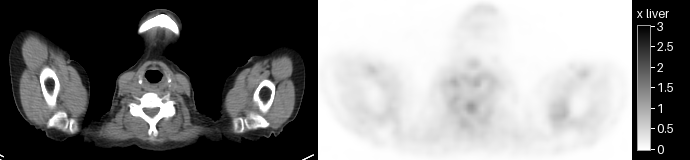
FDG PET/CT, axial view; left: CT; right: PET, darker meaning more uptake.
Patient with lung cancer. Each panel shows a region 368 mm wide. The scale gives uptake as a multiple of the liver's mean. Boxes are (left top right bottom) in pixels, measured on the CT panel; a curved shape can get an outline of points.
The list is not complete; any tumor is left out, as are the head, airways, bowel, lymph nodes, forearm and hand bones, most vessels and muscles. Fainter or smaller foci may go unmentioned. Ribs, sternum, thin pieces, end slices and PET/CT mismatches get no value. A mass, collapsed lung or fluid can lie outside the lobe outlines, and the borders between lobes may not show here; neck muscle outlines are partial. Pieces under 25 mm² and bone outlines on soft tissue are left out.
Level of the middle cervical spine.
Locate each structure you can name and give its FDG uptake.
[{"structure": "left paraspinal muscles (part)", "location": "(158 120 176 138)", "uptake": "about 0.5 x liver"}, {"structure": "right paraspinal muscles (part)", "location": "(126 119 145 136)", "uptake": "about 0.5 x liver"}, {"structure": "left clavicle", "location": "(235 120 243 130)"}, {"structure": "right clavicle", "location": "(69 121 75 129)"}, {"structure": "left humerus", "location": "(254 80 274 111)", "uptake": "about 0.2 x liver"}, {"structure": "right humerus", "location": "(41 69 59 106)", "uptake": "about 0.2 x liver"}, {"structure": "left scapula", "location": "(246 113 267 126)"}, {"structure": "right scapula", "location": "(49 112 65 125)"}, {"structure": "cervical vertebrae (parts of two levels)", "location": "(142 93 156 99) and outline 155,98 164,98 160,101 163,104 172,102 174,110 172,115 163,116 155,123 155,135 149,133 150,125 147,121 131,113 129,105 139,106 139,99"}]